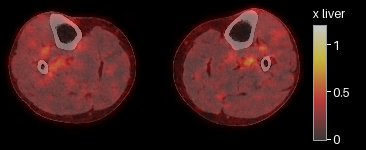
[18F]FDG PET/CT, axial slice; fused image.
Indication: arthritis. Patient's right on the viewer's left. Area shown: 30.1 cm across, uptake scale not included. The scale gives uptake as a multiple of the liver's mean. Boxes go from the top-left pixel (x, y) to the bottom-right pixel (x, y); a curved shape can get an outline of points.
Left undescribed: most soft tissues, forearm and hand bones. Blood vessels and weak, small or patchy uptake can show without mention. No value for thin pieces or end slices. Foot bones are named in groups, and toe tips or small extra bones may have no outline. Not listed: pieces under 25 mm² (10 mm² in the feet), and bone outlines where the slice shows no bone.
Lower legs.
Left fibula: (261, 56) to (271, 70). Right fibula: (37, 59) to (48, 73). Left tibia (224, 10) to (259, 50): mean uptake 0.1 times the liver's. The right tibia is at (49, 13) to (82, 50), mean uptake 0.1 times the liver's.